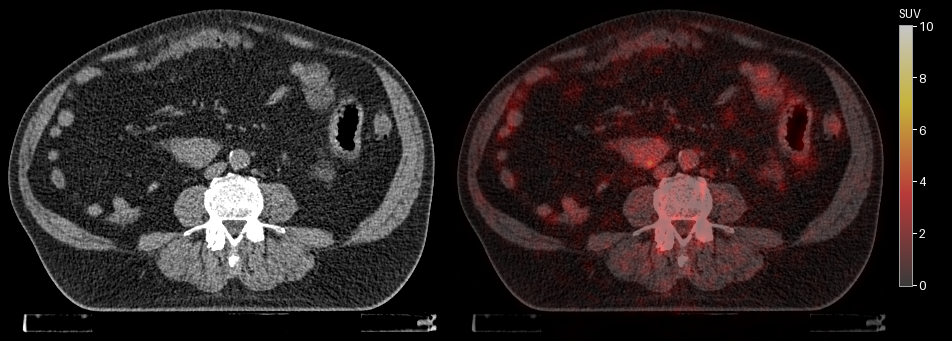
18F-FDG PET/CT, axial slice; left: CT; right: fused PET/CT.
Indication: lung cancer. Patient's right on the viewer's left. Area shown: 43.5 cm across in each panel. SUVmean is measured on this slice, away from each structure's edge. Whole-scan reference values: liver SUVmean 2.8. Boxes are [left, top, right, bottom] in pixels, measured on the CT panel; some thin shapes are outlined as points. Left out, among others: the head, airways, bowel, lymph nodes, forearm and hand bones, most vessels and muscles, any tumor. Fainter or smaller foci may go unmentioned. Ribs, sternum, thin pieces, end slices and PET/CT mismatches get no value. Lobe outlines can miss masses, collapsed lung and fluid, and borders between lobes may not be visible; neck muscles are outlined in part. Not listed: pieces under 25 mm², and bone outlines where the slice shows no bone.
Abdomen.
[{"structure": "left kidney", "location": "[317, 170, 331, 178]"}, {"structure": "aorta", "location": "[229, 148, 250, 169]", "uptake": "mean SUV 2.3, below the liver"}, {"structure": "IVC", "location": "[205, 162, 225, 178]"}, {"structure": "left paraspinal muscles", "location": "[243, 236, 310, 289]", "uptake": "mean SUV 0.8"}, {"structure": "right paraspinal muscles", "location": "[160, 240, 228, 289]", "uptake": "mean SUV 0.9"}, {"structure": "left psoas muscle", "location": "[263, 183, 294, 221]", "uptake": "mean SUV 1.1"}, {"structure": "right psoas muscle", "location": "[177, 186, 204, 224]", "uptake": "mean SUV 1.2"}, {"structure": "vertebrae (parts of two levels)", "location": "[185, 174, 284, 247] and [212, 231, 224, 249] and [248, 231, 256, 241]", "uptake": "mean SUV 1.8"}]